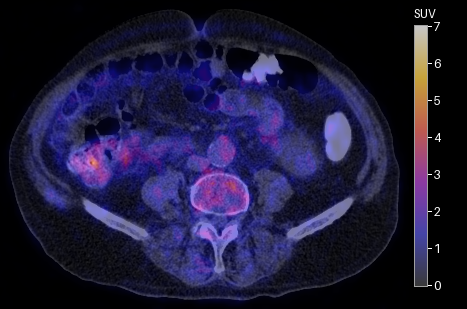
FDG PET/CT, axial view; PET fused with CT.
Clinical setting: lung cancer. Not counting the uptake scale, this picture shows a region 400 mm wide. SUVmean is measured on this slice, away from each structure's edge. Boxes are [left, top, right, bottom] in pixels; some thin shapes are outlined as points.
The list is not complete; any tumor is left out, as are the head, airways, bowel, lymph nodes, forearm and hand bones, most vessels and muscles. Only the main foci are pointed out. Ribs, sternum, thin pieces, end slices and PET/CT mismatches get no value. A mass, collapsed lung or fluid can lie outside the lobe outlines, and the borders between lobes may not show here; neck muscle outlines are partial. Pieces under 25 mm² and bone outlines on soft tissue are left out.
Lower abdomen, at the iliac crests.
Anatomy and uptake:
Left kidney: [277, 133, 319, 175]
Aorta: [208, 139, 234, 165]; SUVmean 1.9
Inferior vena cava: [186, 155, 208, 171]; SUVmean 1.7
Left deep back muscles: [228, 235, 287, 283]; SUVmean 0.8
Right deep back muscles: [151, 232, 211, 282]; SUVmean 1.1
Left psoas: [257, 170, 288, 214]; SUVmean 0.9
Right psoas: [145, 172, 179, 211]; SUVmean 1.3
Left ilium: outline 348,196 353,196 353,202 344,214 301,239 291,242 286,239 286,233 292,227 305,223; SUVmean 0.9
Right ilium: outline 81,198 142,227 150,239 143,242 112,228 86,211; SUVmean 0.9
Vertebrae (parts of two levels): [189, 173, 248, 214] and [191, 223, 200, 234] and outline 203,224 210,224 218,236 228,227 236,229 236,237 220,253 224,264 224,269 220,271 214,268 215,253 211,241 197,234; SUVmean 2.3